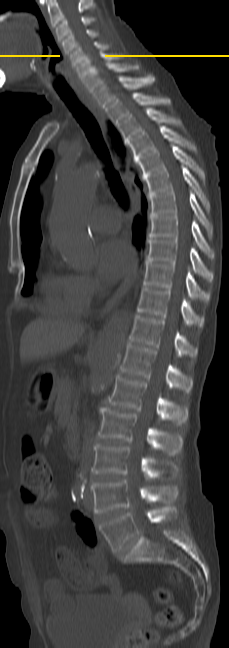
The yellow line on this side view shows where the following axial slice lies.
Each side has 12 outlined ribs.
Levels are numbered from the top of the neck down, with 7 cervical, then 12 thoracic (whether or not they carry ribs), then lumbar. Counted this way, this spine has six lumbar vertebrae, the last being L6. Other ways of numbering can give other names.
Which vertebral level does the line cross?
The line runs through the body of C5.
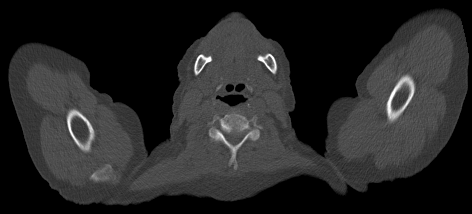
Axial CT, bone window.
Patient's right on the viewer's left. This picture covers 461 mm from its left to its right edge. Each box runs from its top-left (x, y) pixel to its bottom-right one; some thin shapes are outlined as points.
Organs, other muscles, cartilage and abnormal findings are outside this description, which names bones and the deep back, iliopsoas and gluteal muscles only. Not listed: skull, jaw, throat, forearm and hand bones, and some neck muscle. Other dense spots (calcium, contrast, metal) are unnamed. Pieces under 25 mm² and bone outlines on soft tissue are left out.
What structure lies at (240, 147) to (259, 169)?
Left paraspinal muscles (part).
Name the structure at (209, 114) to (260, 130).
C5.
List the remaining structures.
Right humerus: (66, 107) to (95, 154)
Right scapula: (91, 166) to (111, 181)
Left humerus: (385, 73) to (415, 125)
Right paraspinal muscles (part): (198, 148) to (225, 170)
Part of C6: outline (212, 127) (216, 128) (232, 145) (239, 144) (249, 131) (259, 131) (256, 139) (248, 136) (237, 148) (234, 154) (236, 169) (233, 163) (229, 164) (232, 156) (231, 148) (220, 139) (211, 139) (209, 136) (209, 130)